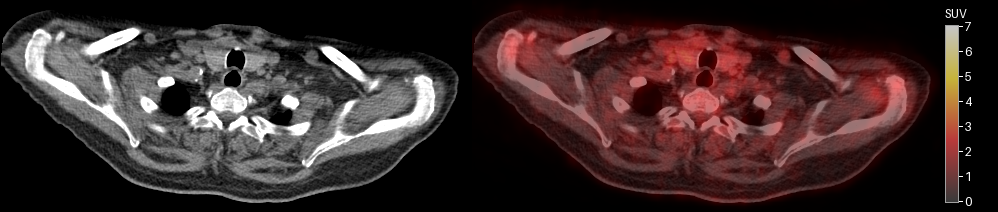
[18F]FDG PET/CT, axial slice; left: CT; right: fused PET/CT.
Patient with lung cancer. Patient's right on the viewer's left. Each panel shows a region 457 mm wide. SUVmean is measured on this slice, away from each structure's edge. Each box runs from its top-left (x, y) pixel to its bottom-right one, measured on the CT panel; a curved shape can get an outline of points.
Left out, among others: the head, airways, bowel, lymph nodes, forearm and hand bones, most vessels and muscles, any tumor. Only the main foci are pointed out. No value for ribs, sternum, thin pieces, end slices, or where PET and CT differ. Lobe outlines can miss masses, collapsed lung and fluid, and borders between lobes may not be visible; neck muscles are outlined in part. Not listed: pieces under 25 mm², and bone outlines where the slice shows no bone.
The slice passes through the thoracic inlet.
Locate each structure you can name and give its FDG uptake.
Outlined structures:
Left upper lobe: (274, 113) to (288, 122)
Right upper lobe: (163, 85) to (187, 112)
Left thyroid lobe: (246, 52) to (265, 71) and (231, 42) to (245, 48); SUVmean 2.3
Right thyroid lobe: (204, 49) to (226, 71); SUVmean 2.5
Left deep back muscles: (228, 133) to (259, 163); SUVmean 1.3
Right deep back muscles: (181, 128) to (216, 156); SUVmean 1.3
Left clavicle: outline (322, 46) (329, 46) (346, 57) (370, 78) (369, 82) (366, 85) (334, 62) (323, 52); SUVmean 1.0
Right clavicle: outline (131, 28) (137, 28) (139, 32) (125, 42) (94, 55) (81, 51) (83, 47) (87, 48) (88, 43) and (56, 33) to (63, 41); SUVmean 0.9
Left scapula: outline (418, 76) (428, 78) (433, 90) (432, 110) (422, 121) (355, 137) (320, 153) (309, 165) (306, 164) (316, 148) (334, 135) (332, 123) (338, 118) (343, 119) (342, 131) (345, 134) (356, 134) (376, 121) (408, 114) (414, 106) (412, 82) and (366, 77) to (394, 97); SUVmean 1.4
Right scapula: outline (38, 30) (51, 37) (45, 69) (55, 77) (73, 83) (92, 103) (102, 106) (107, 100) (102, 75) (107, 76) (116, 99) (113, 109) (136, 141) (134, 146) (126, 132) (100, 111) (31, 73) (26, 50) and (65, 42) to (93, 58); SUVmean 1.7
Vertebrae (parts of two levels): (211, 88) to (247, 112) and (191, 111) to (220, 127) and (231, 117) to (262, 139); SUVmean 2.0
Right ribs: (158, 77) to (174, 87) and (141, 97) to (157, 112) and (186, 107) to (204, 118)
Left ribs: (281, 96) to (297, 109) and (252, 116) to (276, 133) and (283, 122) to (308, 135)